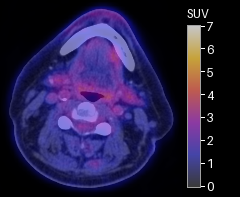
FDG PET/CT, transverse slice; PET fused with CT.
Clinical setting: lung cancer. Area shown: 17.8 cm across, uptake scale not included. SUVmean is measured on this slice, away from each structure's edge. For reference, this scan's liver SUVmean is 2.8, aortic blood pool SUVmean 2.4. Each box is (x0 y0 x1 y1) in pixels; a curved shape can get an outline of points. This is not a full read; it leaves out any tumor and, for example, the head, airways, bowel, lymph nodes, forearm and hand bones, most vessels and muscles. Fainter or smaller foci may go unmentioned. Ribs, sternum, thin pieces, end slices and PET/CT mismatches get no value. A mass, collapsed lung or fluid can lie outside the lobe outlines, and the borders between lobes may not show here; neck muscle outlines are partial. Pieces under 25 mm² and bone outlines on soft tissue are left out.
Level of the middle cervical spine.
The cervical vertebrae (parts of two levels) are at (77 103 95 112) and (73 110 80 118) and (59 116 70 125) and (97 123 109 128) and (59 124 69 128) and (94 127 109 134).